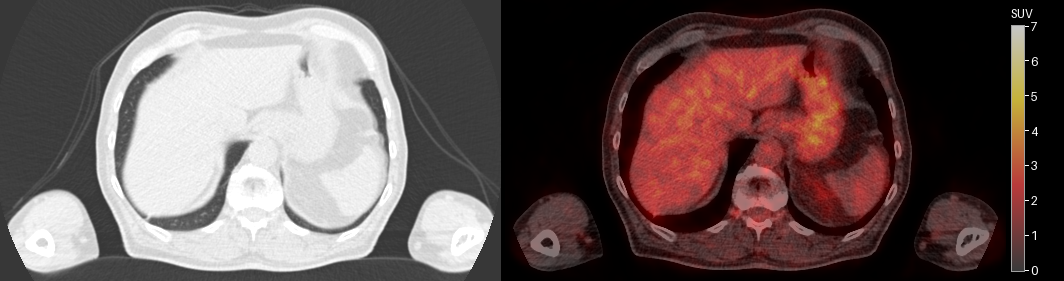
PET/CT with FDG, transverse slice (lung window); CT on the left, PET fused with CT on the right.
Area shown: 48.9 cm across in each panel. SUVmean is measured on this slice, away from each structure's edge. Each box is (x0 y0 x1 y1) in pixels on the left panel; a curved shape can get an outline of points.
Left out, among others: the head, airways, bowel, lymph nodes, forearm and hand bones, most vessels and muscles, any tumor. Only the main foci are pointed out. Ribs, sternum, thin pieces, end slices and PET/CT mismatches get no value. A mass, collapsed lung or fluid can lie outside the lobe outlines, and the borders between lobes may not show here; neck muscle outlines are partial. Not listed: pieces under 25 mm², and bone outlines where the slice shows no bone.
Lower chest and upper abdomen.
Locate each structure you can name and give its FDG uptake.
Outlined structures:
Liver: (124 44 301 214); SUVmean 2.4
Left lower lobe: outline 361,81 372,81 380,93 386,122 387,152 384,138 378,130 378,121 362,95 and outline 378,199 361,223 335,234 311,231 299,226 288,217 284,207 286,204 297,216 314,227 341,228 357,221
Right lower lobe: outline 241,141 246,141 247,146 230,171 223,206 210,223 189,231 171,231 148,221 162,216 184,215 203,207 213,197 224,175 228,147 and outline 139,87 144,89 136,102 132,132 121,167 121,181 128,200 114,169 114,142 125,91 and (136 208 146 217); SUVmean 0.5
Right middle lobe: outline 167,54 173,60 161,74 144,86 127,90 131,79 142,68
Spleen: (321 147 380 215); SUVmean 1.6
Stomach: (277 48 337 161); SUVmean 2.8; within 1 cm of its outline or inside it: peak SUV 4.3 in this picture
Aorta: (248 138 278 166); SUVmean 1.8
Inferior vena cava: (224 119 235 129)
Left deep back muscles: (259 228 320 258); SUVmean 0.8
Right deep back muscles: (182 230 247 257); SUVmean 0.8
Left humerus: (451 227 483 255); SUVmean 0.3
Right humerus: (26 229 54 256); SUVmean 0.4
Vertebrae (parts of two levels): (231 165 273 180) and (230 195 281 209) and (242 218 266 240)
Right ribs: (114 91 123 110) and (108 131 115 147) and (111 176 121 197) and (202 221 222 232) and (145 222 169 240)
Left ribs: (384 98 389 117) and (390 141 395 157) and (381 184 392 204) and (284 221 309 235) and (338 228 358 240)